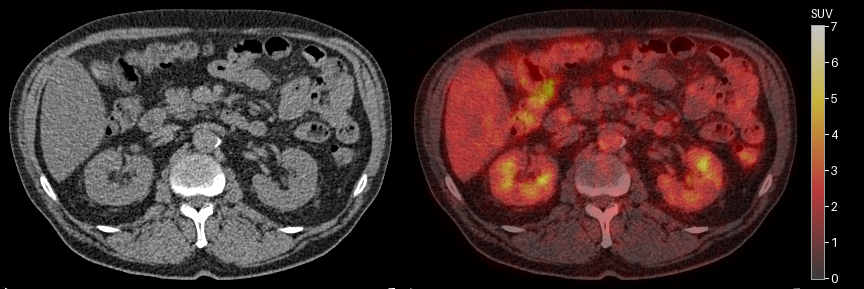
18F-FDG PET/CT, axial slice; left: CT; right: fused PET/CT.
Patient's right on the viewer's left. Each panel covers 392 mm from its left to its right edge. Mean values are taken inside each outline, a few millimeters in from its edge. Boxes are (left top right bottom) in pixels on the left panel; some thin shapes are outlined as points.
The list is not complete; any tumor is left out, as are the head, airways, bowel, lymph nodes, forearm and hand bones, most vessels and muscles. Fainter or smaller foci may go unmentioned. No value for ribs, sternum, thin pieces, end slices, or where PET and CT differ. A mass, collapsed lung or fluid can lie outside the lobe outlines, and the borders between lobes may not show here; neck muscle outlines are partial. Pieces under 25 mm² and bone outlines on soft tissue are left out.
Abdominal level.
| Structure | Location | Uptake |
|---|---|---|
| gallbladder | (91 60 112 84) | - |
| left kidney | (253 148 317 208) | SUVmean 2.9 |
| right kidney | (84 149 152 205) | SUVmean 3.0 |
| liver | (41 59 106 181) | SUVmean 2.3 |
| pancreas | (165 88 201 118) | SUVmean 1.8 |
| aorta | (192 129 217 151) | SUVmean 2.4 |
| inferior vena cava | (159 125 177 135) | - |
| left deep back muscles | (207 214 284 261) | SUVmean 0.7 |
| right deep back muscles | (115 219 194 259) | SUVmean 0.7 |
| left psoas | (227 172 240 199) | - |
| right psoas | (156 179 169 202) | - |
| vertebra | outline 219,176 224,179 223,187 215,195 205,195 200,191 187,195 175,190 175,186 184,191 211,188 and outline 187,206 198,214 201,209 211,208 212,212 203,222 206,244 201,247 196,244 198,229 195,220 185,215 | - |
| right ribs | (41 176 55 198) and (96 226 117 232) | - |
| left ribs | (355 174 366 195) and (281 228 301 232) | - |
On PET there is increased uptake at (293 158 302 171), in or next to the left kidney (peak SUV 5.5 in this picture). Increased uptake in or close to the right kidney lies at (98 162 106 172), (99 178 104 186) and (132 175 143 184); brightest of these: peak SUV 5.4 in this picture.
Further areas of uptake in the abdomen or pelvis: (134 80 147 103); peak SUV 5.1 in this picture.